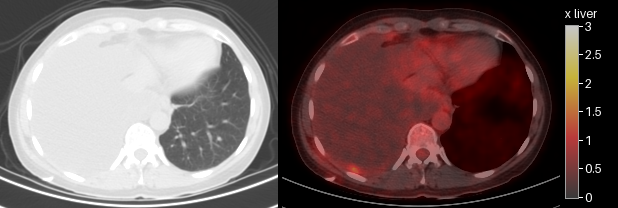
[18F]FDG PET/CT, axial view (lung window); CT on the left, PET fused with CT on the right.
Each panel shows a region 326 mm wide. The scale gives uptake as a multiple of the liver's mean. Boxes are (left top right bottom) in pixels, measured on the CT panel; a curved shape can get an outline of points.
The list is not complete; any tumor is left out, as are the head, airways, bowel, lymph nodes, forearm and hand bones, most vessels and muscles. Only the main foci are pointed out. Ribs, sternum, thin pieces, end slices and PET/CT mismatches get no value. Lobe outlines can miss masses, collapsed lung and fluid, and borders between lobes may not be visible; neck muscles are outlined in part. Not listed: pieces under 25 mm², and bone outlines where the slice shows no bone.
Chest.
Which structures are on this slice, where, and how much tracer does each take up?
Left lower lobe, (159 65 250 170), mean uptake 0.4 times the liver's. The left upper lobe is at (220 43 241 65). Myocardium: (182 39 216 79). Left ventricle: (201 46 210 60). Right ventricle (156 38 199 69): mean uptake 0.6 times the liver's. Aorta (150 111 169 131): mean uptake 0.7 times the liver's. Inferior vena cava (124 74 146 92): mean uptake 0.8 times the liver's. Left deep back muscles (146 167 186 186): mean uptake 0.2 times the liver's. Right deep back muscles (99 167 137 187): mean uptake 0.3 times the liver's. Vertebra (124 124 157 168): mean uptake 0.8 times the liver's. The right ribs are at (60 33 74 45) and (33 64 41 80) and (27 101 30 118) and (32 137 41 154) and (111 149 125 169) and (65 172 83 181). Left ribs at (214 31 229 42) and (244 67 251 81) and (251 99 254 115) and (236 138 246 154) and (157 148 167 164) and (192 171 211 177).